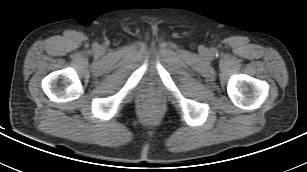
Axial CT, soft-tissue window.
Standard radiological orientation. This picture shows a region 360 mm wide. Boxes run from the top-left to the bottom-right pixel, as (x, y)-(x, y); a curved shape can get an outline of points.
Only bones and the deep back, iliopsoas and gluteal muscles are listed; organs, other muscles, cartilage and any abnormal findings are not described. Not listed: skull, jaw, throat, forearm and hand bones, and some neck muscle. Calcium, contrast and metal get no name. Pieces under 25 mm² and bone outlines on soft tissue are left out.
Pelvis.
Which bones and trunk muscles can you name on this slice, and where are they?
[{"structure": "left ischium and pubic bone", "location": "outline (156, 62) (168, 73) (185, 99) (208, 106) (207, 115) (201, 124) (192, 126) (187, 123) (182, 108) (166, 89)"}, {"structure": "right ischium and pubic bone", "location": "outline (143, 64) (146, 64) (145, 70) (120, 100) (113, 115) (106, 120) (94, 116) (92, 101) (116, 94)"}, {"structure": "left femur", "location": "(227, 74)-(268, 109)"}, {"structure": "right femur", "location": "(42, 67)-(81, 102)"}, {"structure": "left gluteus maximus", "location": "(168, 115)-(261, 151)"}, {"structure": "right gluteus maximus", "location": "(37, 107)-(130, 145)"}, {"structure": "left iliopsoas", "location": "(220, 55)-(238, 74)"}, {"structure": "right iliopsoas", "location": "(71, 53)-(87, 72)"}]